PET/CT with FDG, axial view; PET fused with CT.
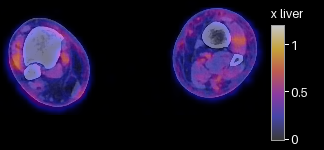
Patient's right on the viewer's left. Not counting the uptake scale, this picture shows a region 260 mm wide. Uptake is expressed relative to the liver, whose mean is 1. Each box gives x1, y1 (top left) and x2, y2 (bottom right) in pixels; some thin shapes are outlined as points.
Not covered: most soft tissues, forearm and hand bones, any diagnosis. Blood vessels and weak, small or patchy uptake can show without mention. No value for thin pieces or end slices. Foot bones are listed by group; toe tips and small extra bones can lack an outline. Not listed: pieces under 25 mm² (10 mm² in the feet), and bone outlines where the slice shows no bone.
Lower legs.
Left fibula at x1=230 y1=53 x2=242 y2=64. Right fibula: x1=24 y1=64 x2=41 y2=78. Left tibia x1=202 y1=21 x2=230 y2=47: mean uptake 0.1 times the liver's. The right tibia is at x1=22 y1=25 x2=63 y2=67, mean uptake 0.1 times the liver's.